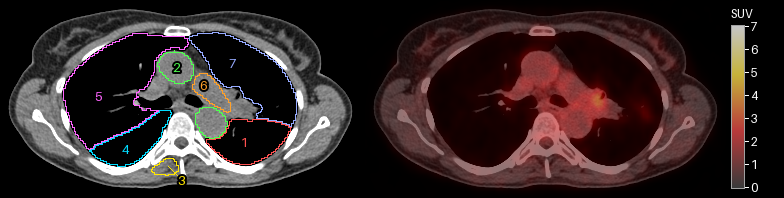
FDG PET/CT, axial slice; left: CT; right: fused PET/CT.
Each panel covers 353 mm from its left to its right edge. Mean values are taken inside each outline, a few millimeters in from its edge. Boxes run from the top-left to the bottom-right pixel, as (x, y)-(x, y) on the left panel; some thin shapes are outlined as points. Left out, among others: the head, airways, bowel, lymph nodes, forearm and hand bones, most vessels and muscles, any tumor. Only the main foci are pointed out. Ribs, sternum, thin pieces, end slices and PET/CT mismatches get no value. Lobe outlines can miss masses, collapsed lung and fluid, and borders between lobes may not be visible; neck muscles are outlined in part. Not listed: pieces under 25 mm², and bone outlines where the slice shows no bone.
The slice passes through the chest.
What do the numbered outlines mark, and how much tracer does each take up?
1: lower lobe of the left lung, mean SUV 0.5
2: aorta, mean SUV 1.6
3: right paraspinal muscles, mean SUV 0.8
4: lower lobe of the right lung, mean SUV 0.5
5: upper lobe of the right lung, mean SUV 0.4
6: pulmonary artery, mean SUV 1.8
7: upper lobe of the left lung, mean SUV 0.5
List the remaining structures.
Left paraspinal muscles: (186, 158)-(211, 175); mean SUV 0.7
Left scapula: (285, 116)-(329, 156)
Right scapula: (33, 109)-(76, 152)
Sternum: (164, 26)-(189, 35)
Vertebrae (parts of two levels): outline (175, 113) (184, 113) (190, 118) (193, 140) (210, 156) (211, 163) (206, 163) (193, 152) (166, 154) (152, 163) (155, 153) (168, 140) (169, 119) and (180, 159)-(185, 177)
Right ribs: (82, 45)-(102, 60) and (57, 78)-(64, 92) and (62, 110)-(68, 131) and outline (165, 131) (165, 141) (147, 166) (124, 174) (111, 174) (91, 161) (93, 159) (112, 167) (130, 167) (159, 142)
Left ribs: (266, 53)-(287, 69) and (297, 92)-(302, 107) and (283, 128)-(296, 149) and outline (197, 132) (205, 144) (226, 162) (242, 167) (255, 164) (261, 166) (251, 172) (233, 171) (216, 166) (212, 157) (197, 141)